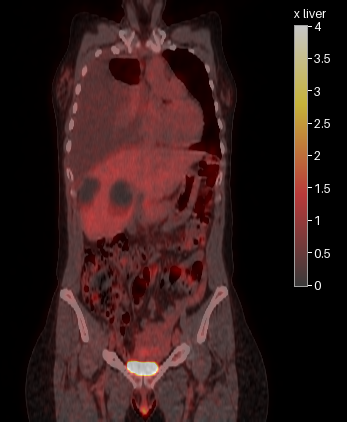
FDG PET/CT, coronal view; fused image.
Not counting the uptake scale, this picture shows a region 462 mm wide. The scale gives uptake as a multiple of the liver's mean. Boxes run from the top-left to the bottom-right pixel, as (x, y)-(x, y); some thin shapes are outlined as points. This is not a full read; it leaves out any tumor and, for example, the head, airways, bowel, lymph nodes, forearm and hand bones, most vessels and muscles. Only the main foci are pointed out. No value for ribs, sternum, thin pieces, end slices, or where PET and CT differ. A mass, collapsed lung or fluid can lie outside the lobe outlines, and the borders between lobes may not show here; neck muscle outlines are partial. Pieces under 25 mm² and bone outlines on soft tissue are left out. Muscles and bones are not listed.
The plane lies in the front part of the trunk.
On this slice:
- Bladder: (128, 363)-(157, 374); peak above the display maximum of 4 x liver
- Gallbladder: (128, 222)-(134, 233)
- Liver: (78, 147)-(201, 240) and (79, 194)-(84, 199); mean uptake on this slice 1.0 times the whole liver's mean
- Lower lobe of the left lung: (191, 141)-(221, 155)
- Upper lobe of the left lung: outline (165, 50) (188, 50) (196, 59) (200, 59) (201, 65) (204, 66) (207, 72) (207, 80) (212, 102) (214, 103) (215, 121) (218, 125) (218, 140) (206, 140) (205, 143) (202, 143) (203, 131) (205, 130) (205, 113) (203, 112) (201, 100) (194, 96) (189, 88) (186, 87) (185, 81) (175, 74) (175, 69) (169, 65) (169, 59) (164, 55); about 0.2 x liver
- Pancreas: (136, 200)-(171, 224); about 0.8 x liver
- Stomach with its contents: (164, 169)-(199, 230); about 0.6 x liver
- Heart muscle: outline (177, 100) (192, 100) (201, 109) (203, 130) (200, 140) (197, 143) (193, 143) (192, 146) (175, 146) (174, 143) (170, 143) (167, 137) (165, 130) (167, 116) (172, 103) (176, 103)
- Right atrium: (138, 94)-(161, 140); about 0.7 x liver
- Left ventricle: (172, 106)-(199, 143); about 0.7 x liver
- Right ventricle: (156, 106)-(170, 143)
- Aorta: (148, 59)-(171, 99); about 0.7 x liver
- Left external iliac artery: (175, 328)-(178, 333)
- Right external iliac artery: (109, 331)-(112, 337)
- Left external iliac or femoral vein: (172, 334)-(178, 346)
- Right external iliac or femoral vein: (109, 338)-(113, 349)
- Right ventricular outflow tract where it becomes the main pulmonary artery: (169, 78)-(188, 102); about 0.7 x liver